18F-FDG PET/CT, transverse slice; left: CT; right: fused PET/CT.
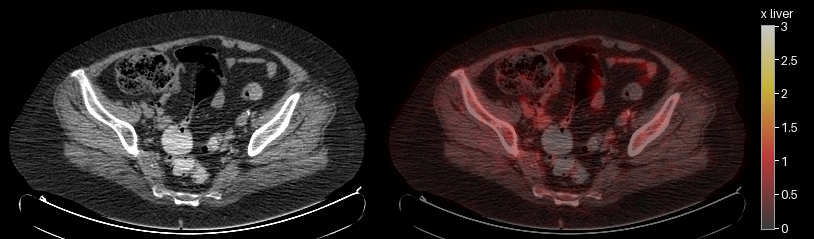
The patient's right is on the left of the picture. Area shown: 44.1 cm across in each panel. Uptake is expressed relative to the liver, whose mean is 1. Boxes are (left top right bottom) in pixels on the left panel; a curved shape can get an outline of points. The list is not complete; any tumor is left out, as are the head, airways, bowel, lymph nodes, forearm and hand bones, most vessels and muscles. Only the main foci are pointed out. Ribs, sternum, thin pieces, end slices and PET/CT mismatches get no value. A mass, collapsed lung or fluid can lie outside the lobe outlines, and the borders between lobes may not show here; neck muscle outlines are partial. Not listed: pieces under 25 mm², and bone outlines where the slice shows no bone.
The slice passes through the pelvis.
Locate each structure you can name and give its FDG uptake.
On this slice:
- Left external iliac artery: (244 110 249 115)
- Right external iliac artery: (141 102 146 108)
- Left external iliac vein: (236 114 247 126)
- Right iliac vein: (144 108 153 117)
- Left gluteus maximus: outline 317,155 323,157 322,165 305,176 264,187 236,201 230,201 226,197 232,186 249,171; mean uptake 0.2 times the liver's
- Right gluteus maximus: outline 66,144 120,161 144,179 150,194 142,197 119,183 76,165 64,152; mean uptake 0.3 times the liver's
- Left gluteus medius: outline 317,102 324,102 328,111 321,124 315,148 298,159 260,162 260,158 303,125 308,112; mean uptake 0.2 times the liver's
- Right gluteus medius: outline 61,98 66,99 80,116 107,135 122,152 111,153 85,145 67,135 58,115 58,101; mean uptake 0.3 times the liver's
- Left gluteus minimus: outline 304,96 313,98 315,103 293,132 271,145 271,141 290,121 298,100; mean uptake 0.3 times the liver's
- Right gluteus minimus: outline 71,84 76,85 88,110 109,127 113,135 80,113 70,95
- Left iliopsoas: outline 290,88 294,89 293,94 276,114 262,125 255,126 251,115 268,108; mean uptake 0.2 times the liver's
- Right iliopsoas: (95 89 140 122); mean uptake 0.4 times the liver's
- Left ilium: outline 294,94 298,94 298,99 284,129 258,153 250,155 248,147 252,135 272,120; mean uptake 0.5 times the liver's
- Right ilium: outline 76,70 83,71 100,104 133,128 136,135 136,155 124,147 113,128 89,112 81,87 71,76; mean uptake 0.6 times the liver's
- Sacrum: outline 155,186 174,193 193,195 217,192 220,197 202,196 196,205 176,203 169,194 155,195 153,193